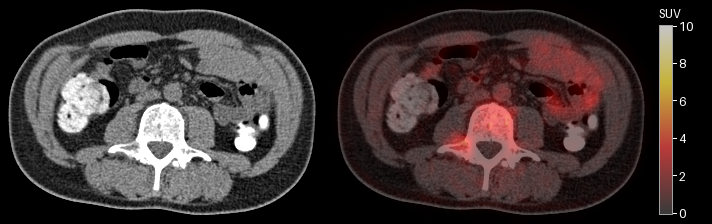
[18F]FDG PET/CT, axial view; CT on the left, PET fused with CT on the right.
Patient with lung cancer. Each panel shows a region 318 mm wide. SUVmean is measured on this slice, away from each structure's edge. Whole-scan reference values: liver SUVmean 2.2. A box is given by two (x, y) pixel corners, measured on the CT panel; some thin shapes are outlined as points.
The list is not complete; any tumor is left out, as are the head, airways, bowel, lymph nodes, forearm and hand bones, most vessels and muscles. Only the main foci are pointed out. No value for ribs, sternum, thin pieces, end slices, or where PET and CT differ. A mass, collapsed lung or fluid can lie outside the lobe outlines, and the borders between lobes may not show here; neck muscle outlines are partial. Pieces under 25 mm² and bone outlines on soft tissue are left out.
The slice passes through the abdomen.
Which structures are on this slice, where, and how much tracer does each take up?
Outlined structures:
- Aorta: (162, 83)-(181, 100); mean SUV 1.8, below the liver
- IVC: (138, 89)-(158, 100)
- Left paraspinal muscles: (164, 161)-(229, 200); mean SUV 0.8
- Right paraspinal muscles: (87, 155)-(152, 197); mean SUV 0.7
- Left psoas muscle: (187, 106)-(214, 148); mean SUV 0.8
- Right psoas muscle: (105, 106)-(137, 142); mean SUV 0.8
- Vertebra: outline (162, 103) (180, 114) (186, 145) (208, 155) (209, 159) (192, 156) (182, 167) (178, 158) (172, 157) (158, 174) (156, 190) (156, 169) (146, 157) (130, 156) (121, 150) (110, 151) (110, 148) (115, 144) (132, 143) (138, 137) (144, 112) (150, 106); mean SUV 2.9